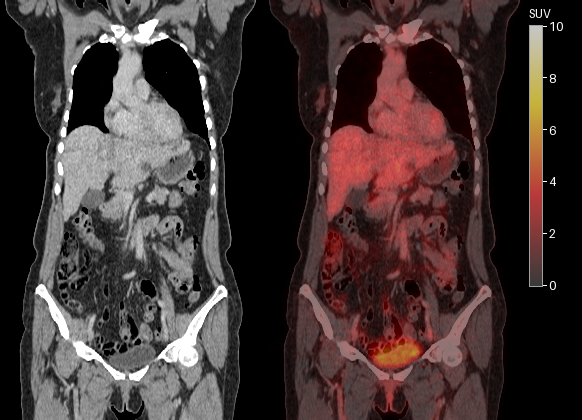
FDG PET/CT, coronal view; CT on the left, PET fused with CT on the right.
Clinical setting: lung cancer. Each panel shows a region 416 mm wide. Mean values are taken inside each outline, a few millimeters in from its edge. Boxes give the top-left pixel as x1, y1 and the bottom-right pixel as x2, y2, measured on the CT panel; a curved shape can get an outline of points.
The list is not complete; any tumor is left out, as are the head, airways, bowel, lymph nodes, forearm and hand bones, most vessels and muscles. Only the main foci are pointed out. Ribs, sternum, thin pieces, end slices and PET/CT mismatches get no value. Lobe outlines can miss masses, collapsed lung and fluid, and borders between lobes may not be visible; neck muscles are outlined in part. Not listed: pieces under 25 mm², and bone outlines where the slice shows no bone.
The plane lies in the front part of the trunk.
Anatomy and uptake:
Urinary bladder: x1=109 y1=345 x2=154 y2=368; peak SUV 6.4 in this picture
Gallbladder: x1=81 y1=189 x2=103 y2=207; SUVmean about 0.8, well below the liver
Liver: x1=62 y1=126 x2=176 y2=220; SUVmean about 3.0
Left lower lobe: x1=200 y1=135 x2=207 y2=141
Right middle lobe: x1=67 y1=96 x2=109 y2=132; SUVmean about 0.6, well below the liver
Left upper lobe: x1=143 y1=39 x2=206 y2=134; SUVmean about 0.5, well below the liver
Right upper lobe: x1=73 y1=43 x2=117 y2=96; SUVmean about 0.4, well below the liver
Pancreas: x1=107 y1=191 x2=127 y2=218 and x1=153 y1=187 x2=167 y2=203 and x1=127 y1=189 x2=130 y2=192; SUVmean about 1.8, below the liver
Stomach: x1=156 y1=142 x2=194 y2=185 and x1=167 y1=191 x2=181 y2=207; SUVmean about 1.6, below the liver
Myocardium: outline 149,99 166,101 179,112 183,130 178,140 156,140 144,128 137,111 141,108 142,103; SUVmean about 2.1, below the liver
Right atrium: x1=103 y1=94 x2=125 y2=132; SUVmean about 2.2, below the liver
Left ventricle: x1=151 y1=107 x2=178 y2=138; SUVmean about 2.5, below the liver
Right ventricle: x1=118 y1=111 x2=157 y2=141; SUVmean about 2.5, below the liver
Aorta: x1=113 y1=54 x2=140 y2=108 and x1=135 y1=232 x2=142 y2=258 and x1=135 y1=221 x2=140 y2=228; SUVmean about 2.1, below the liver
Left iliac artery: x1=158 y1=300 x2=167 y2=331
Right iliac artery: x1=88 y1=315 x2=94 y2=331
Right common iliac artery: x1=123 y1=270 x2=134 y2=276
Left external iliac or femoral vein: x1=163 y1=332 x2=167 y2=340
Right external iliac or femoral vein: x1=88 y1=330 x2=92 y2=340
Portal and splenic vein: x1=120 y1=191 x2=133 y2=201 and x1=145 y1=191 x2=154 y2=200 and x1=113 y1=167 x2=117 y2=171
Main pulmonary artery: x1=135 y1=79 x2=149 y2=98; SUVmean about 2.2, below the liver
Left gluteus medius: x1=212 y1=298 x2=225 y2=350; SUVmean about 0.6
Right gluteus medius: x1=32 y1=307 x2=41 y2=340; SUVmean about 0.7
Left gluteus minimus: x1=201 y1=309 x2=213 y2=353; SUVmean about 0.8
Right gluteus minimus: x1=41 y1=300 x2=53 y2=338; SUVmean about 0.8
Left iliopsoas: outline 164,289 171,298 176,315 193,311 211,294 207,303 187,324 185,331 173,338 170,336 167,319 165,318 and x1=181 y1=362 x2=202 y2=387; SUVmean about 0.8
Right iliopsoas: x1=57 y1=306 x2=86 y2=340 and x1=57 y1=360 x2=73 y2=378; SUVmean about 0.7
Left ilium and acetabulum: outline 218,285 224,287 225,295 210,306 205,313 197,328 195,342 182,344 175,361 165,361 162,357 157,359 160,352 167,345 184,336 190,322 208,303; SUVmean about 1.1
Left pubic bone: x1=129 y1=366 x2=148 y2=380; SUVmean about 1.5
Right ilium: outline 40,283 44,285 64,321 68,332 67,338 60,333 59,326 54,320 45,298 35,291; SUVmean about 1.1
Right hip bone: outline 78,341 81,341 96,352 106,364 122,373 124,378 118,378 117,380 101,361 86,359 79,355 74,346 74,343; SUVmean about 1.3
Left clavicle: x1=139 y1=21 x2=156 y2=38; SUVmean about 1.5
Right clavicle: x1=111 y1=24 x2=124 y2=38; SUVmean about 1.4
Left femur: x1=178 y1=347 x2=197 y2=366; SUVmean about 0.8
Sternum: x1=121 y1=34 x2=130 y2=42 and x1=134 y1=34 x2=144 y2=42
Right ribs: x1=99 y1=36 x2=108 y2=42 and x1=82 y1=45 x2=89 y2=53 and x1=71 y1=66 x2=75 y2=74 and x1=69 y1=90 x2=72 y2=102 and x1=64 y1=111 x2=68 y2=121 and x1=62 y1=127 x2=65 y2=136 and x1=59 y1=142 x2=62 y2=151 and x1=57 y1=163 x2=61 y2=173 and x1=55 y1=184 x2=59 y2=192
Left ribs: x1=154 y1=34 x2=166 y2=40 and x1=180 y1=45 x2=185 y2=50 and x1=193 y1=60 x2=199 y2=68 and x1=200 y1=77 x2=204 y2=89 and x1=203 y1=101 x2=207 y2=111 and x1=206 y1=118 x2=211 y2=128 and x1=210 y1=137 x2=213 y2=147 and x1=211 y1=159 x2=213 y2=168 and x1=211 y1=186 x2=213 y2=194